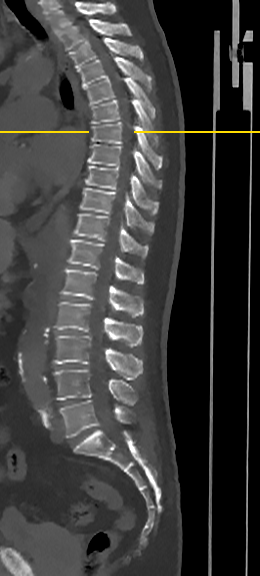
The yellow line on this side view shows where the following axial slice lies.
The slice is at T7.
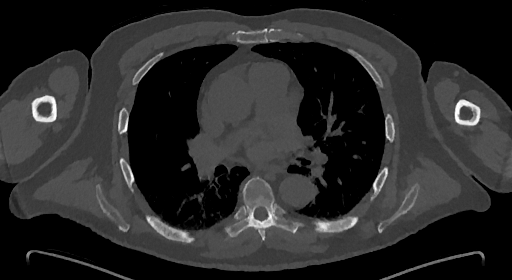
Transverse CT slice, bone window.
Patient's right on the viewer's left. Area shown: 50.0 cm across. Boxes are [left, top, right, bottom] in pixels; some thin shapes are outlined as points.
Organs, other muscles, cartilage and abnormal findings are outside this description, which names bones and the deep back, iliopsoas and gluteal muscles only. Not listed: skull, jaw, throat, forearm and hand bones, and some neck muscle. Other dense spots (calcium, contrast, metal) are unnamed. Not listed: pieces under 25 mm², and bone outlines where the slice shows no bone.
Anatomy:
- Part of T6: [259, 231, 264, 241]
- T7 vertebra: outline 256,177 271,188 274,197 272,213 278,219 294,223 297,226 295,231 278,225 245,227 235,236 227,231 249,216 242,189 245,183
- Left 4th rib: [348, 48, 382, 85]
- Left 5th rib: [385, 112, 394, 140]
- Left 6th rib: [372, 166, 388, 197]
- Left 7th rib: [288, 215, 359, 231] and [276, 205, 284, 214]
- Right 4th rib: [134, 52, 163, 82]
- Right 5th rib: [118, 108, 128, 133]
- Right 6th rib: [120, 157, 133, 190]
- Right 7th rib: outline 144,214 153,215 164,225 182,232 190,240 184,242 169,239 155,230 147,222 and [234, 206, 245, 220] and [225, 221, 232, 231]
- Sternum: [234, 29, 269, 42]
- Left humerus: [454, 99, 481, 125]
- Right humerus: [30, 94, 57, 122]
- Left scapula: outline 414,185 418,185 418,195 412,207 391,221 383,230 379,230 379,225 399,210
- Right scapula: outline 96,188 100,189 105,201 128,225 126,230 118,227 101,208 96,196
- Left deep back muscles: [268, 229, 310, 247]
- Right deep back muscles: [214, 229, 259, 250]